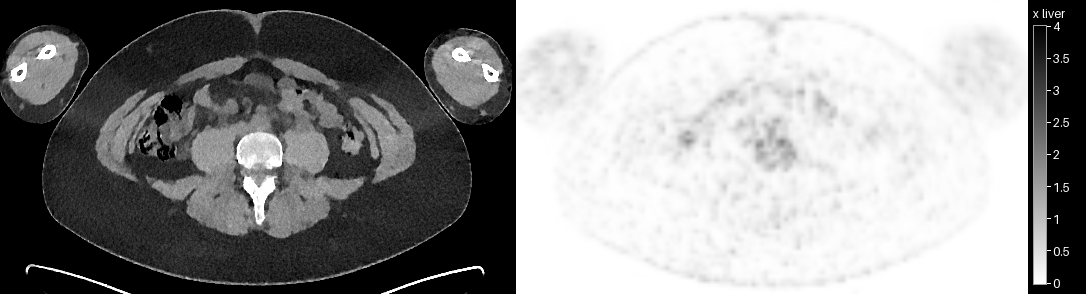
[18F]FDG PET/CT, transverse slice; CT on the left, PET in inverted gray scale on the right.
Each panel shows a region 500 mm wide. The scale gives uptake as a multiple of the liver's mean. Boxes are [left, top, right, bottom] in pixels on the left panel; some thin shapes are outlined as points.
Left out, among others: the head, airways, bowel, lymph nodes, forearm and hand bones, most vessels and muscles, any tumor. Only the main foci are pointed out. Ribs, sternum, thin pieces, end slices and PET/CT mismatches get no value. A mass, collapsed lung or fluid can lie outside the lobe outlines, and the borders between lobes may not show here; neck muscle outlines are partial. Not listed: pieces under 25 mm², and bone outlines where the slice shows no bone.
Abdominal level.
| Structure | Location | Uptake |
|---|---|---|
| left deep back muscles | [268, 186, 328, 234] | mean uptake 0.2 times the liver's |
| right deep back muscles | [189, 186, 251, 232] | mean uptake 0.2 times the liver's |
| left psoas | [284, 129, 325, 171] | mean uptake 0.2 times the liver's |
| right psoas | [192, 127, 234, 171] | mean uptake 0.2 times the liver's |
| vertebra | [235, 134, 283, 170] and [241, 178, 277, 223] | mean uptake 1.0 times the liver's |